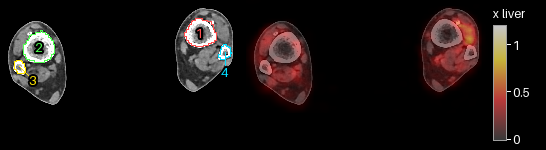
FDG PET/CT, transverse slice; left: CT; right: fused PET/CT.
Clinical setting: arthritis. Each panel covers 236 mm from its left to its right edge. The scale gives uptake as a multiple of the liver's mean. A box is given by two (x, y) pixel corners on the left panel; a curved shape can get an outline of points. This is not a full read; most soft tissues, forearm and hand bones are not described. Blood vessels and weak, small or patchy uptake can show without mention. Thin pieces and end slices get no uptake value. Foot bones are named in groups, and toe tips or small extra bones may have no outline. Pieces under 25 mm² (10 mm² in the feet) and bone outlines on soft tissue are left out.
The slice passes through the lower legs.
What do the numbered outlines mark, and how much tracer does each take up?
1: left tibia, mean uptake 0.1 times the liver's
2: right tibia, mean uptake 0.1 times the liver's
3: right fibula
4: left fibula